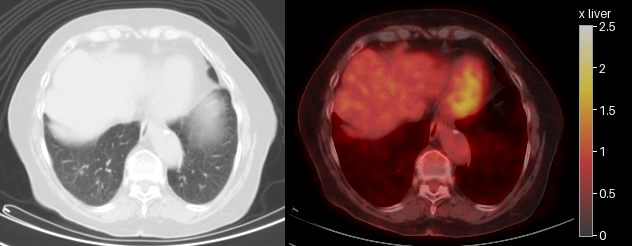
PET/CT with FDG, transverse slice (lung window); CT on the left, PET fused with CT on the right.
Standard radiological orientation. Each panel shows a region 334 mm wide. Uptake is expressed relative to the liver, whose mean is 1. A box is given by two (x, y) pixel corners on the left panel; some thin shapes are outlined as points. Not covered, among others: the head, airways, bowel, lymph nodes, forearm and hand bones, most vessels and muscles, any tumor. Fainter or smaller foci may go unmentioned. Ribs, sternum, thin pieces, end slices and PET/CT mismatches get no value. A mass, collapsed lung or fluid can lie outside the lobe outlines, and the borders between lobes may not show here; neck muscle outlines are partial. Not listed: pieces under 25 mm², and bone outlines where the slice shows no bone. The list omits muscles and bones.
Level of the lung bases and upper abdomen.
Liver (47, 50)-(143, 133): here 0.9 times the whole liver's mean. Left lower lobe, (167, 87)-(237, 204), mean uptake 0.3 times the liver's. Right lower lobe (43, 114)-(139, 206): mean uptake 0.4 times the liver's. The left upper lobe is at (207, 61)-(217, 83). Myocardium at (151, 57)-(194, 120). The right ventricle is at (138, 58)-(173, 94). Aorta, (152, 129)-(181, 165), mean uptake 0.8 times the liver's. Inferior vena cava (112, 105)-(133, 120): mean uptake 0.9 times the liver's.